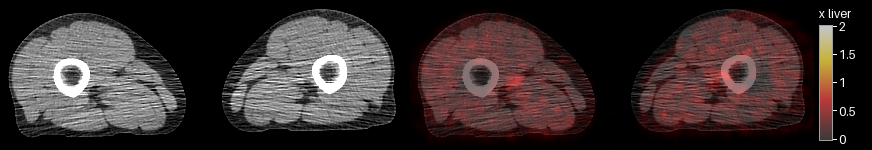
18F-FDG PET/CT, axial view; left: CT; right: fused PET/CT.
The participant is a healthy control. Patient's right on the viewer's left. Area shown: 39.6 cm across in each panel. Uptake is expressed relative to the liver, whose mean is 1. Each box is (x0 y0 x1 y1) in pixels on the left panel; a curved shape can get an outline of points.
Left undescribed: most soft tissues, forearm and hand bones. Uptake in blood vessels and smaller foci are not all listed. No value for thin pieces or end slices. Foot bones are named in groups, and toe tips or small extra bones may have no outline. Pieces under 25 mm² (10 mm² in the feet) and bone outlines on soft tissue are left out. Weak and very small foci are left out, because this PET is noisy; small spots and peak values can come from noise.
Thigh level.
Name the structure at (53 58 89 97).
Right femur, mean uptake 0.1 times the liver's.
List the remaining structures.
Left femur: (312 54 347 93); mean uptake 0.2 times the liver's